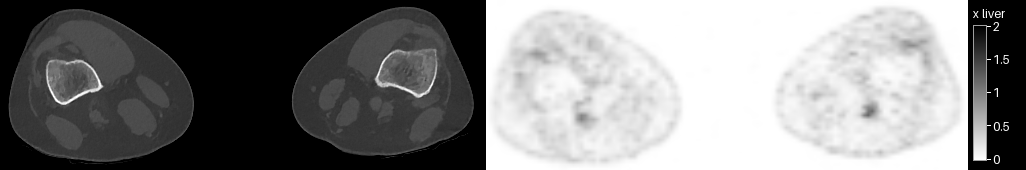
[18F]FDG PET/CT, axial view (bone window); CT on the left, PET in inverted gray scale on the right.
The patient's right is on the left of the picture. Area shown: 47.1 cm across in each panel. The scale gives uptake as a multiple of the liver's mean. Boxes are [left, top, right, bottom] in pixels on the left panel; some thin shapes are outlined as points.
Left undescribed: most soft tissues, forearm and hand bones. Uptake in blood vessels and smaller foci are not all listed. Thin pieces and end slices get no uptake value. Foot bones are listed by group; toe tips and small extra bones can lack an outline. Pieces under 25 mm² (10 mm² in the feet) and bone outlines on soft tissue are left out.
Thighs.
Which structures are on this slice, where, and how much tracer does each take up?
Anatomy and uptake:
Left femur: [376, 47, 438, 97]; mean uptake 0.1 times the liver's
Right femur: [46, 58, 101, 104]; mean uptake 0.1 times the liver's